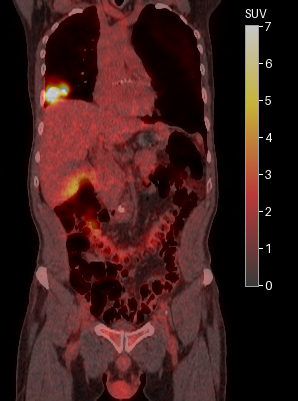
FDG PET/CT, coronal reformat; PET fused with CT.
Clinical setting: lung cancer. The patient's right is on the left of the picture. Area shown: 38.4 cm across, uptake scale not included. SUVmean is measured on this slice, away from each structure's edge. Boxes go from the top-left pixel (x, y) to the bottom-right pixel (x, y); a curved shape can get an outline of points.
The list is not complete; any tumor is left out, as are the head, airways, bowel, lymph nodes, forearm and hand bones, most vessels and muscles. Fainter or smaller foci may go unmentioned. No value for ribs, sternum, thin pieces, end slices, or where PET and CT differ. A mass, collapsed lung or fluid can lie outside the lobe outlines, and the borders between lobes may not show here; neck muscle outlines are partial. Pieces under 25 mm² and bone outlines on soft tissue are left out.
The plane lies in the middle of the trunk.
| Structure | Location | Uptake |
|---|---|---|
| bladder | (112, 320) to (132, 329) | SUV up to 1.6 here |
| gallbladder | (78, 161) to (88, 177) | mean SUV 2.5, above the liver |
| liver | (40, 99) to (146, 207) | mean SUV 1.9 away from the focus |
| middle lobe of the right lung | (45, 62) to (96, 100) | mean SUV 0.4, well below the liver |
| upper lobe of the left lung | outline (149, 22) (165, 22) (175, 26) (186, 37) (190, 45) (193, 65) (196, 67) (197, 78) (199, 79) (202, 104) (184, 80) (178, 62) (165, 51) (157, 37) (152, 35) (149, 29) | mean SUV 0.6, well below the liver |
| upper lobe of the right lung | (45, 7) to (98, 65) | mean SUV 0.5, well below the liver |
| pancreas | (96, 159) to (122, 198) and (136, 150) to (155, 173) | mean SUV 1.7, similar to the liver |
| stomach with its contents | (138, 124) to (169, 149) | mean SUV 1.0, below the liver |
| left lobe of the thyroid | (123, 0) to (128, 3) | - |
| right lobe of the thyroid | (110, 0) to (114, 3) | - |
| heart muscle | outline (140, 81) (150, 84) (155, 92) (153, 110) (148, 115) (126, 115) (119, 111) (116, 106) (118, 96) (122, 106) (128, 111) (144, 111) (150, 102) (150, 94) (139, 83) | mean SUV 1.5, below the liver |
| right atrium | (93, 73) to (116, 108) | mean SUV 1.6, below the liver |
| left ventricle | (119, 81) to (149, 111) | mean SUV 1.7, similar to the liver |
| right ventricle | (112, 107) to (117, 110) | - |
| aorta | (107, 30) to (127, 68) and (119, 202) to (125, 211) | mean SUV 1.5, below the liver |
| left external iliac or femoral artery | (161, 304) to (169, 316) | - |
| left femoral artery | (172, 337) to (176, 344) | - |
| right external iliac or femoral artery | (79, 300) to (85, 310) | - |
| left external iliac or femoral vein | (156, 309) to (169, 338) | - |
| right external iliac or femoral vein | (81, 309) to (88, 319) | - |
| portal or splenic vein | (96, 152) to (108, 162) | - |
| pulmonary artery | (123, 51) to (141, 68) | mean SUV 1.6, below the liver |
| left iliopsoas muscle | (170, 281) to (201, 344) | mean SUV 0.7 |
| right iliopsoas muscle | (48, 281) to (80, 346) | mean SUV 0.8 |
| left pubis | (125, 322) to (153, 351) | mean SUV 1.7 |
| left iliac bone | (203, 268) to (211, 284) | - |
| right pubis | (95, 324) to (122, 351) | mean SUV 1.9 |
| right iliac bone | (36, 266) to (47, 288) | mean SUV 1.3 |
| right ribs | (69, 9) to (81, 16) and (51, 22) to (57, 31) and (43, 36) to (47, 42) and (40, 51) to (45, 57) and (41, 66) to (45, 74) and (40, 92) to (44, 106) and (38, 122) to (42, 134) and (35, 152) to (38, 160) and (34, 176) to (37, 185) | - |
| left ribs | (155, 4) to (169, 10) and (180, 17) to (186, 23) and (193, 30) to (198, 38) and (197, 45) to (202, 51) and (200, 66) to (204, 74) and (202, 90) to (205, 102) and (205, 118) to (208, 130) and (207, 152) to (209, 162) and (206, 178) to (210, 190) | - |
A focus of increased uptake lies in the chest, right of the midline, next to the middle lobe of the right lung and the liver, at (43, 81) to (69, 102); peak above the display maximum of SUV 7. There is a focus of increased uptake over the liver (SUV up to 4.7 here), at (68, 180) to (77, 194).